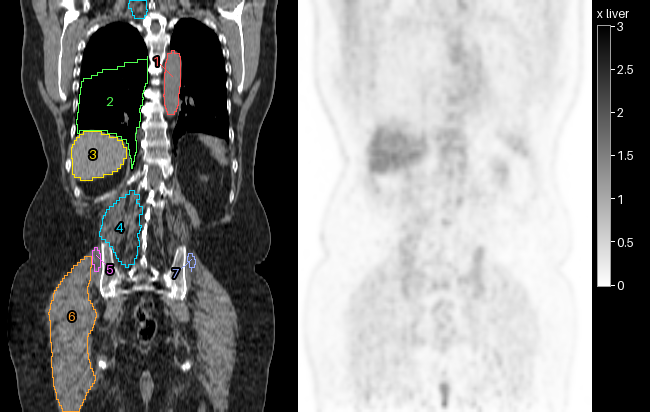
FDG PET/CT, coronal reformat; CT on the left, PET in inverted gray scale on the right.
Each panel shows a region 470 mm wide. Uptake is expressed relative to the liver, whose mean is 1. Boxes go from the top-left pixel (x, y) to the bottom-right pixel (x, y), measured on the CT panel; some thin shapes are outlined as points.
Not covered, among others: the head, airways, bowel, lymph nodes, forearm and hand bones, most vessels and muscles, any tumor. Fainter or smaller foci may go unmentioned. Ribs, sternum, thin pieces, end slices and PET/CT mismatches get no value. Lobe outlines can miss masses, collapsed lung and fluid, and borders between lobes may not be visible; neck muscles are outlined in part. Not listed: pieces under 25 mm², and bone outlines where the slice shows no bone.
The plane lies in the back part of the trunk.
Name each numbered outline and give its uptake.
1: aorta, about 0.7 x liver
2: lower lobe of the right lung, about 0.3 x liver
3: liver, here 1.1 times the whole liver's mean
4: right paraspinal muscles, about 0.4 x liver
5: right gluteus medius
6: right gluteus maximus, about 0.4 x liver
7: left gluteus medius
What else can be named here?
Lower lobe of the left lung: (173, 69) to (227, 143); about 0.3 x liver
Upper lobe of the left lung: (170, 19) to (226, 99); about 0.2 x liver
Upper lobe of the right lung: (81, 22) to (146, 80); about 0.3 x liver
Spleen: (200, 134) to (226, 164); about 0.6 x liver
Left paraspinal muscles: (149, 203) to (188, 264) and (157, 0) to (175, 15); about 0.3 x liver
Left gluteus maximus: (193, 262) to (236, 408); about 0.3 x liver
Left iliac bone: (167, 247) to (185, 299); about 0.7 x liver
Left ischium: (181, 362) to (188, 370)
Right iliac bone: (99, 243) to (117, 296); about 0.7 x liver
Right ischium: (99, 359) to (105, 367)
Sacrum: (113, 265) to (172, 296); about 0.6 x liver
Left scapula: outline (242, 0) (240, 27) (243, 37) (243, 83) (242, 90) (238, 90) (238, 84) (241, 83) (243, 74) (240, 31) (237, 22) (233, 18) (224, 18) (220, 9) (223, 12) (232, 12); about 0.3 x liver
Right scapula: outline (62, 0) (72, 0) (74, 8) (78, 9) (79, 12) (77, 18) (69, 22) (63, 31) (62, 37) (60, 90) (65, 99) (61, 99) (59, 90) (59, 56) (66, 11) (64, 6) (61, 5) and (83, 0) to (88, 8); about 0.5 x liver
Vertebrae (parts of 16 levels): (149, 0) to (154, 8) and (143, 12) to (164, 21) and (143, 22) to (166, 40) and (150, 41) to (165, 55) and (150, 56) to (164, 71) and (150, 69) to (157, 74) and (146, 94) to (161, 108) and (144, 109) to (165, 124) and (143, 125) to (167, 143) and (142, 144) to (169, 161) and (159, 162) to (169, 177) and (143, 165) to (147, 177) and (138, 178) to (145, 189) and (160, 181) to (172, 196) and (146, 190) to (155, 205) and (161, 200) to (164, 205) and (145, 209) to (149, 221) and (143, 225) to (146, 239) and (142, 240) to (145, 252) and (140, 256) to (146, 264); about 0.8 x liver
Right ribs: (88, 25) to (97, 33) and (137, 25) to (143, 30) and (78, 41) to (84, 49) and (75, 56) to (80, 61) and (74, 69) to (79, 77) and (73, 81) to (77, 93) and (73, 100) to (77, 111) and (71, 125) to (74, 136) and (66, 159) to (69, 171) and (131, 172) to (139, 180) and (75, 187) to (78, 196)
Left ribs: (168, 19) to (176, 27) and (206, 19) to (215, 27) and (167, 34) to (169, 40) and (219, 34) to (225, 43) and (223, 50) to (228, 58) and (226, 66) to (230, 74) and (227, 81) to (231, 90) and (227, 100) to (229, 111) and (229, 128) to (233, 139) and (233, 159) to (237, 171) and (230, 190) to (233, 202)